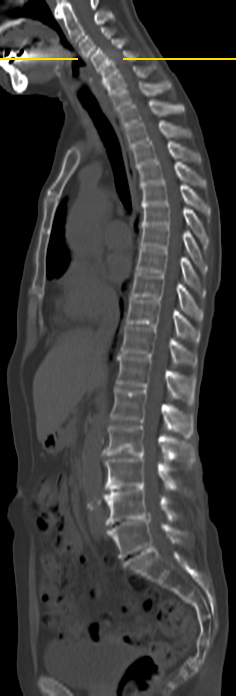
Sagittal CT along the spine; the yellow line, broken over the vertebra, marks the level of the next picture.
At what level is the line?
Level: C4.
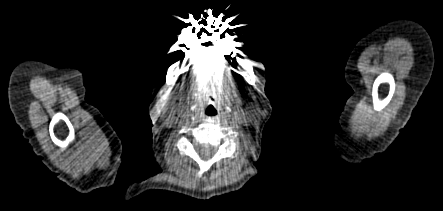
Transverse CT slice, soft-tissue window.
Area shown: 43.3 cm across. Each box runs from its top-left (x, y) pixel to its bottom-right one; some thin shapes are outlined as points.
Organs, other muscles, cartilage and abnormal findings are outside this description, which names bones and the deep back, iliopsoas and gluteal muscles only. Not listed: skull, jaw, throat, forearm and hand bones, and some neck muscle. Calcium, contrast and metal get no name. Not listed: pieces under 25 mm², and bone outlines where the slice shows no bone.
Structures:
- C4 vertebra: (191, 123) to (236, 142)
- Part of C5: outline (180, 139) (187, 140) (203, 162) (210, 160) (226, 140) (233, 140) (234, 150) (230, 156) (212, 162) (199, 176) (199, 163) (188, 154) (180, 153) (177, 148)
- Left humerus: (372, 72) to (394, 111)
- Right humerus: (50, 112) to (73, 148)
- Left deep back muscles (part): (214, 170) to (223, 177)